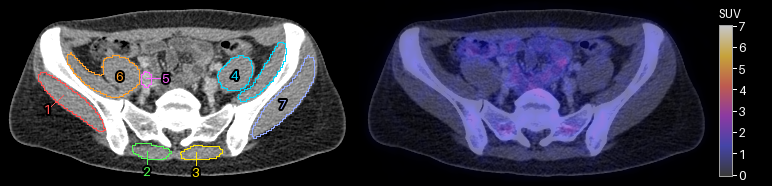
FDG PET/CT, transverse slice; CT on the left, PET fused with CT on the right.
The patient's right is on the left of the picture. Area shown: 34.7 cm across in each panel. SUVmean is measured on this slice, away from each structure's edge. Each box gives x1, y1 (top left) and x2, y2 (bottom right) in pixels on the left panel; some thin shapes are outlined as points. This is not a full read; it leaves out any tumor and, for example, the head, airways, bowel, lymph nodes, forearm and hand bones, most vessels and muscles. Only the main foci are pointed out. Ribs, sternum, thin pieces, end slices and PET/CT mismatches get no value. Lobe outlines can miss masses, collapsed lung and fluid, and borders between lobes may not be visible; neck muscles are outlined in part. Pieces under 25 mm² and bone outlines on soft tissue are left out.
Pelvis.
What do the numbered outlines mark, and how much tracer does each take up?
1: right gluteus medius, mean SUV 0.5
2: right paraspinal muscles, mean SUV 0.5
3: left paraspinal muscles, mean SUV 0.6
4: left iliopsoas muscle, mean SUV 0.7
5: right iliac vein
6: right iliopsoas muscle, mean SUV 0.7
7: left gluteus medius, mean SUV 0.4
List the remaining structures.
Left iliac artery: x1=213 y1=63 x2=222 y2=70
Right iliac artery: x1=140 y1=57 x2=148 y2=67
Left iliac vein: x1=204 y1=78 x2=217 y2=93
Right gluteus maximus: x1=92 y1=134 x2=103 y2=144
Left iliac bone: outline 284,23 293,23 303,32 296,67 257,112 242,150 232,154 226,140 227,131 235,121 233,109 259,97 286,61; mean SUV 1.3
Right iliac bone: outline 55,26 60,28 60,50 72,73 101,97 122,100 120,119 128,137 122,154 110,147 103,117 89,98 44,64 41,35; mean SUV 1.2
Sacrum: x1=121 y1=103 x2=232 y2=145; mean SUV 1.4
Vertebra: x1=157 y1=89 x2=199 y2=107; mean SUV 1.7